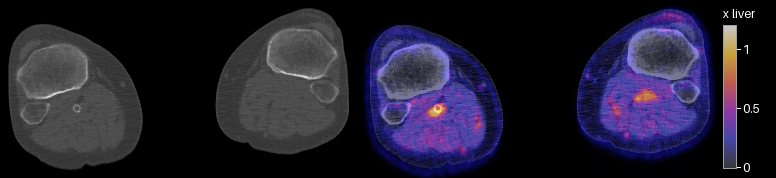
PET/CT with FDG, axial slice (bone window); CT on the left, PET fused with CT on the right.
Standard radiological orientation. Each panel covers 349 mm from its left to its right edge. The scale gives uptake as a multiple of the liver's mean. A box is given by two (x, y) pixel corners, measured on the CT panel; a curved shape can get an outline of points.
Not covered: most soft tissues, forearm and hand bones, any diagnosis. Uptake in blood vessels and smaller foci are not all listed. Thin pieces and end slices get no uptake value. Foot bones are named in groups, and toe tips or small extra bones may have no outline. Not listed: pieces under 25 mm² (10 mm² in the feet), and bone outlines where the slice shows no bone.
Level of the knees.
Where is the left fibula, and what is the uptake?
At (310, 80)-(337, 102); mean uptake 0.2 times the liver's.
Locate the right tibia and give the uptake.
At (17, 43)-(87, 100); mean uptake 0.1 times the liver's.
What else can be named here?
Left tibia: (266, 28)-(337, 80); mean uptake 0.1 times the liver's
Right fibula: (21, 101)-(48, 124); mean uptake 0.2 times the liver's